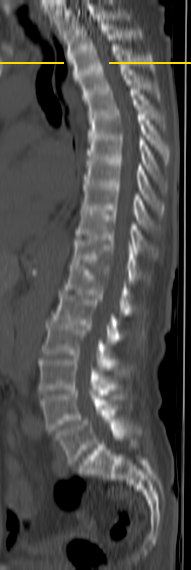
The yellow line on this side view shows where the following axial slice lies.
The line runs through the body of T3.
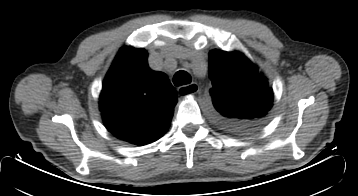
Axial CT, soft-tissue window.
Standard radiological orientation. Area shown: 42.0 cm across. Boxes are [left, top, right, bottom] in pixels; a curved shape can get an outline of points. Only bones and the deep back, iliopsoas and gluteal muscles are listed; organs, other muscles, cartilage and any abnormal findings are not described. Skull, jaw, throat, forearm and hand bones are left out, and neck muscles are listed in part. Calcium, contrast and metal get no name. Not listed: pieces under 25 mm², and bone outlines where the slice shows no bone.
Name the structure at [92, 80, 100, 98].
Right 2nd rib.
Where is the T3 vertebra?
At [177, 96, 201, 126] and outline 205,133 203,137 194,143 191,155 192,164 188,167 187,151 181,139 192,139.
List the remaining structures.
Right clavicle: [156, 41, 163, 44]
Left 2nd rib: [273, 80, 281, 99]
Right scapula: outline 62,114 70,115 77,137 91,150 131,158 136,163 105,161 99,156 90,156 86,162 87,172 79,172 77,167 82,159 81,151 69,128 53,120 54,116
Left clavicle: [194, 35, 207, 48]
Right 4th rib: outline 173,122 175,130 157,149 138,155 121,151 120,149 123,148 139,148 158,141 170,131
Left 1st rib: outline 231,35 250,52 252,58 238,49 222,50
Left deep back muscles: [194, 142, 220, 163]
Left 3rd rib: [263, 117, 279, 136]
Part of T4: [161, 127, 183, 150] and [207, 138, 221, 148] and [195, 128, 206, 135]
Right 3rd rib: [94, 122, 107, 138]
Left 4th rib: [204, 123, 242, 146]
Left scapula: outline 309,97 313,98 313,102 303,109 295,136 295,141 303,152 300,157 294,156 292,144 289,142 279,148 250,153 243,157 251,148 286,139 298,121 299,100
Sternum: [152, 20, 204, 39]
Right deep back muscles: [158, 144, 184, 165]